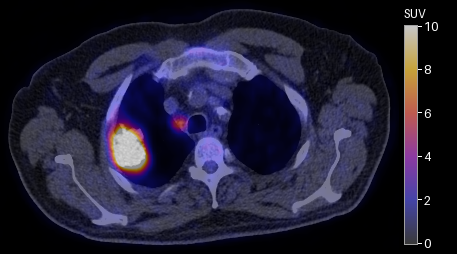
[18F]FDG PET/CT, transverse slice; fused image.
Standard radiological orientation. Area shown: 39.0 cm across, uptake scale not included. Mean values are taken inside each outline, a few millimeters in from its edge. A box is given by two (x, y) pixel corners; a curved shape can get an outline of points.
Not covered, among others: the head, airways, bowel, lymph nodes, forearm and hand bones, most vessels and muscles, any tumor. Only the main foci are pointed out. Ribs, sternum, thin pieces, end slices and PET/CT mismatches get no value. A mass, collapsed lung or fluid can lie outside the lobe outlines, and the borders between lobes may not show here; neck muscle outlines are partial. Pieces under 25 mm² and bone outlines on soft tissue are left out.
Chest.
[{"structure": "left upper lobe", "location": "(229, 77)-(299, 173)", "uptake": "SUVmean 0.5"}, {"structure": "right upper lobe", "location": "(120, 78)-(193, 187)", "uptake": "SUVmean 0.7"}, {"structure": "left deep back muscles", "location": "(218, 177)-(249, 204)", "uptake": "SUVmean 0.7"}, {"structure": "right deep back muscles", "location": "(175, 182)-(209, 210)", "uptake": "SUVmean 0.6"}, {"structure": "left scapula", "location": "outline (340, 128) (350, 132) (338, 144) (339, 157) (330, 176) (330, 185) (340, 196) (333, 201) (318, 197) (293, 210) (294, 202) (312, 194) (326, 178) (336, 158) (333, 135)", "uptake": "SUVmean 0.7"}, {"structure": "right scapula", "location": "outline (62, 154) (71, 156) (75, 177) (91, 197) (108, 211) (125, 215) (125, 223) (99, 224) (93, 221) (101, 213) (74, 180) (71, 167) (55, 160)", "uptake": "SUVmean 0.9"}, {"structure": "sternum", "location": "(174, 48)-(227, 75)"}, {"structure": "vertebra", "location": "outline (203, 138) (219, 141) (223, 164) (239, 169) (236, 173) (223, 174) (217, 180) (214, 188) (216, 207) (212, 205) (214, 195) (209, 186) (202, 179) (192, 177) (192, 171) (198, 167) (195, 148)", "uptake": "SUVmean 1.8"}, {"structure": "right ribs", "location": "(155, 71)-(160, 79) and outline (126, 78) (129, 78) (128, 85) (123, 92) (119, 107) (114, 116) (107, 122) (107, 112) (110, 105) and (110, 169)-(136, 193)"}, {"structure": "left ribs", "location": "(240, 55)-(260, 79) and (286, 88)-(306, 119) and (292, 141)-(308, 168) and (225, 149)-(231, 159)"}]
Increased uptake in the chest, right of the midline, next to the right upper lobe and a right rib covers (106, 109)-(151, 177) (peak above SUV 10, the top of the scale). Focal uptake in the right lung field, in or next to the right upper lobe, at (170, 115)-(189, 132): peak SUV 6.1 in this picture.